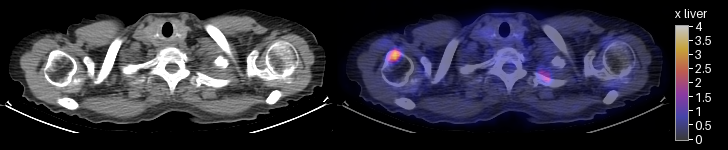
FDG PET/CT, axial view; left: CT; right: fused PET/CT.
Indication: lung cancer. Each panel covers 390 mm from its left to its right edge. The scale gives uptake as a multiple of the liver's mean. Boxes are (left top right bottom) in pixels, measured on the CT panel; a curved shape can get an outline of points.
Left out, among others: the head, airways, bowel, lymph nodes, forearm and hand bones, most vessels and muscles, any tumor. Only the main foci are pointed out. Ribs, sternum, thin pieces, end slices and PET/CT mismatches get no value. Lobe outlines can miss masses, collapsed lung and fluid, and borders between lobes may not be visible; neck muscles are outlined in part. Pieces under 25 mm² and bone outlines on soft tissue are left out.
Level of the thoracic inlet.
On this slice:
- Left thyroid lobe: (180 26 186 40)
- Right thyroid lobe: (149 28 155 43)
- Left deep back muscles: (177 81 197 99); mean uptake 0.3 times the liver's
- Right deep back muscles: (147 78 167 98); mean uptake 0.4 times the liver's
- Left clavicle: outline 209,27 221,33 227,43 230,51 229,53 226,52 210,34
- Right clavicle: outline 115,41 118,42 118,47 109,71 99,83 94,84 93,81 100,73 109,49
- Left humerus: (266 42 297 79); mean uptake 0.2 times the liver's
- Right humerus: (45 50 76 85); mean uptake 0.3 times the liver's away from the focus
- Left scapula: (246 54 276 79) and (267 90 281 103)
- Right scapula: (58 97 76 108) and (85 58 94 80) and (70 79 80 84)
- Vertebrae (parts of three levels): (160 48 178 56) and (150 53 188 90) and (190 76 199 85)
- Right rib: (123 57 158 74)
- Left ribs: (183 54 187 61) and (214 57 226 68) and (196 72 227 86)
A focus of increased uptake lies in the right humerus, at (53 48 62 60); peak uptake 3.1 times the liver's mean.